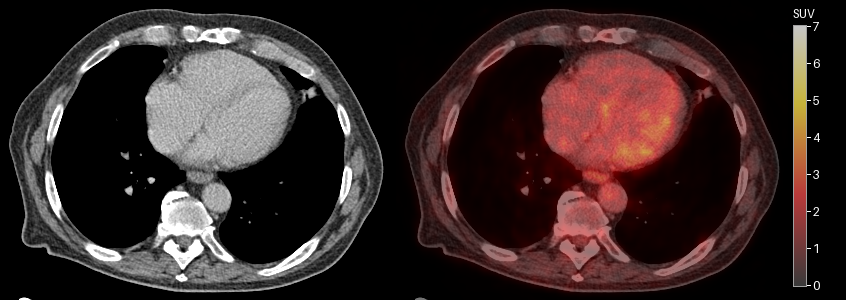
[18F]FDG PET/CT, transverse slice; left: CT; right: fused PET/CT.
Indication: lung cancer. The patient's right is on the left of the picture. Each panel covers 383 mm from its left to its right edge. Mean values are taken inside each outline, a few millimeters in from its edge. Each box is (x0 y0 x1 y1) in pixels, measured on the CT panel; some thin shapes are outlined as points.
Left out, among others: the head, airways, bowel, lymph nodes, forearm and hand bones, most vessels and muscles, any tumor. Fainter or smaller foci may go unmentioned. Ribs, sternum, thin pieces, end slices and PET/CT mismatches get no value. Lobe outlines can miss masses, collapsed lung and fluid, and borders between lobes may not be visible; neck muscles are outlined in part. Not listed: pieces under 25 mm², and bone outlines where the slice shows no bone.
Chest.
| Structure | Location | Uptake |
|---|---|---|
| left lower lobe | (220 98 342 262) | SUVmean 0.3 |
| right lower lobe | (52 81 183 246) | SUVmean 0.4 |
| right middle lobe | (80 46 165 96) | SUVmean 0.2 |
| myocardium | outline 274,77 288,87 293,97 293,112 285,134 259,160 227,162 224,155 248,152 272,134 286,106 284,93 273,85 252,89 236,105 220,112 208,128 204,126 204,113 238,84 254,78 | SUVmean 2.1 |
| left atrium | (184 132 223 163) | SUVmean 2.1 |
| right atrium | (144 75 202 152) | SUVmean 1.9 |
| left ventricle | (207 86 285 154) | SUVmean 2.6 |
| right ventricle | (180 50 273 114) | SUVmean 1.8 |
| aorta | (203 183 231 212) | SUVmean 2.0 |
| left deep back muscles | (189 258 237 280) | SUVmean 0.9 |
| right deep back muscles | (129 255 176 276) | SUVmean 1.0 |
| sternum | (191 29 222 43) | - |
| vertebrae (parts of three levels) | (166 192 186 202) and (163 206 202 236) and (166 241 176 246) and (190 241 202 248) and (164 246 200 268) and (177 274 185 280) | - |
| right ribs | (80 46 109 71) and (47 106 62 142) and (46 172 60 219) and (157 226 164 241) and (87 244 120 260) | - |
| left ribs | (338 106 350 134) and (340 167 350 203) and outline 211,229 216,242 233,259 231,262 219,258 204,241 205,235 and outline 312,240 317,240 316,245 305,259 268,276 258,273 276,267 303,244 | - |